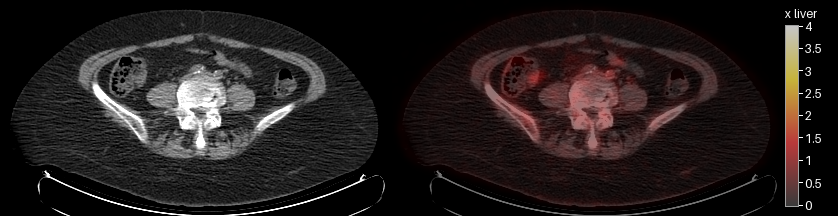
18F-FDG PET/CT, axial slice; left: CT; right: fused PET/CT.
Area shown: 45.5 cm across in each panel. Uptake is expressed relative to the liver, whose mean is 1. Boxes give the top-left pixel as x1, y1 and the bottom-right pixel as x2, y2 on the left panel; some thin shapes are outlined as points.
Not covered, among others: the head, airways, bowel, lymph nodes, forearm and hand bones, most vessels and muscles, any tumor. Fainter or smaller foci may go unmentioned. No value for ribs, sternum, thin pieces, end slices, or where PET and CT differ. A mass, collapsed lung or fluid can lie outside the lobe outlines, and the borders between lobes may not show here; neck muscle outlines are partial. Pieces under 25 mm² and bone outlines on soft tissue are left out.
Level of the iliac crests.
Left common iliac artery at x1=213 y1=70 x2=222 y2=79. Right common iliac artery at x1=190 y1=64 x2=204 y2=73. Left common iliac vein: x1=199 y1=71 x2=211 y2=77. Right common iliac vein at x1=181 y1=74 x2=191 y2=80. Left deep back muscles, x1=207 y1=128 x2=250 y2=158, mean uptake 0.3 times the liver's. The right deep back muscles are at x1=150 y1=126 x2=194 y2=157, mean uptake 0.3 times the liver's. Right gluteus medius: x1=102 y1=107 x2=126 y2=127. The left psoas is at x1=228 y1=85 x2=253 y2=110, mean uptake 0.3 times the liver's. The right psoas is at x1=147 y1=83 x2=176 y2=107, mean uptake 0.5 times the liver's. The left ilium is at outline 289,105 292,106 291,109 281,118 264,128 259,129 257,127 265,117. The right ilium is at outline 94,84 113,102 141,120 145,130 142,140 121,117 98,98 93,90, mean uptake 0.7 times the liver's. The vertebrae (parts of two levels) are at x1=165 y1=81 x2=220 y2=127 and x1=184 y1=119 x2=194 y2=128 and x1=204 y1=119 x2=215 y2=129 and x1=198 y1=129 x2=203 y2=145.